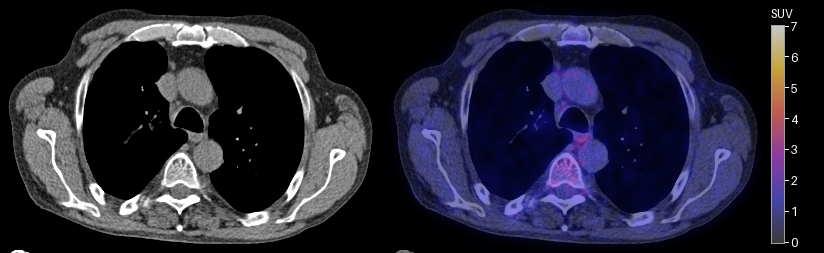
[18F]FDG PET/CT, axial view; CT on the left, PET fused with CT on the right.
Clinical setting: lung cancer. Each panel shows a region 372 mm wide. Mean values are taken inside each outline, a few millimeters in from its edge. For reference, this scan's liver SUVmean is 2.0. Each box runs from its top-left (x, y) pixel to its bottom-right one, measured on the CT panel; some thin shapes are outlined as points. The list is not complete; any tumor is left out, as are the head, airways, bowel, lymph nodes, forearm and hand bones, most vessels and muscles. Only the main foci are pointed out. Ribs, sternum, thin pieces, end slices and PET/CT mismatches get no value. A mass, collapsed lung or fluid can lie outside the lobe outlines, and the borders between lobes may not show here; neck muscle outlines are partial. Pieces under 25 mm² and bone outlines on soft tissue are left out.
The slice passes through the chest.
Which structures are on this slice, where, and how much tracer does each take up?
The lower lobe of the left lung is at (234, 193) to (271, 211). Lower lobe of the right lung: outline (168, 155) (156, 171) (156, 174) (136, 194) (126, 198) (120, 197) (124, 193) (130, 192) (158, 162). Upper lobe of the left lung (206, 47) to (302, 207): mean SUV 0.5, well below the liver. Upper lobe of the right lung (83, 42) to (185, 197): mean SUV 0.5, well below the liver. Aorta, (177, 68) to (213, 104) and (194, 139) to (222, 170), mean SUV 1.4, below the liver. Left paraspinal muscles (184, 207) to (219, 229): mean SUV 0.8. The right paraspinal muscles are at (144, 205) to (174, 227), mean SUV 0.8. Left scapula at outline (333, 149) (342, 150) (344, 155) (333, 164) (325, 187) (304, 202) (291, 220) (276, 221) (289, 216) (305, 198) (313, 195) (324, 185) (329, 172) (329, 156). Right scapula at outline (40, 129) (54, 132) (56, 166) (72, 193) (79, 200) (95, 205) (98, 215) (63, 203) (69, 195) (53, 166) (50, 143) (37, 133). Sternum: (171, 24) to (212, 46). Vertebra (163, 153) to (197, 187) and (155, 195) to (199, 212) and (144, 199) to (151, 207): mean SUV 2.0. Right ribs: (126, 34) to (133, 40) and (77, 76) to (88, 129) and (91, 184) to (103, 203) and (121, 196) to (143, 214). Left ribs: (292, 71) to (310, 118) and (286, 171) to (302, 201) and (238, 212) to (267, 226).